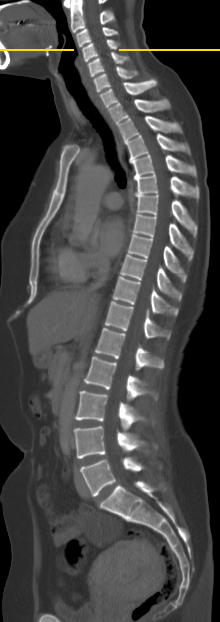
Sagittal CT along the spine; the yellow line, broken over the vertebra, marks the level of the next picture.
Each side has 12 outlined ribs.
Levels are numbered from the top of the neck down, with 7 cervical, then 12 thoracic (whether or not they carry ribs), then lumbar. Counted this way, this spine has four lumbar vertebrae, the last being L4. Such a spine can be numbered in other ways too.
Level: C4.
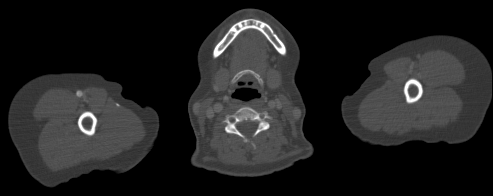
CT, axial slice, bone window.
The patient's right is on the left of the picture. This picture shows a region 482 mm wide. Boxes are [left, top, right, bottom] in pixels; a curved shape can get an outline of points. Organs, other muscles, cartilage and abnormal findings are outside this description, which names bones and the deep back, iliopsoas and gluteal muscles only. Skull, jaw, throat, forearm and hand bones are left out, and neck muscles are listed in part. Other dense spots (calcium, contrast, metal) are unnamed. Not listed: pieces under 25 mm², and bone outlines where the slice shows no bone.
[{"structure": "C4 vertebra", "location": "outline 245,106 256,112 266,111 271,117 261,114 258,117 260,119 236,122 235,128 243,136 227,133 225,115 232,115 and [255, 122, 269, 134]"}, {"structure": "left humerus", "location": "[404, 77, 422, 103]"}, {"structure": "right humerus", "location": "[78, 110, 96, 135]"}]